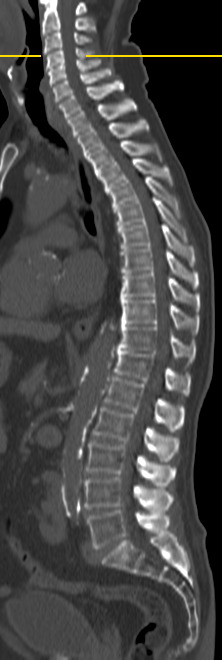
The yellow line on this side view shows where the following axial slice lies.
Level: C4.
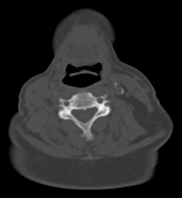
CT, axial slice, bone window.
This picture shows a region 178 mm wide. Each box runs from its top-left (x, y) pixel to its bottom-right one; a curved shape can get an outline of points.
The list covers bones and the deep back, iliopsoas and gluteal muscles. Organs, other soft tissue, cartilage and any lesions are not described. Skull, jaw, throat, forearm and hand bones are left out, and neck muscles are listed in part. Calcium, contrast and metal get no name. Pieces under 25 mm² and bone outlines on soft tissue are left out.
C4 vertebra at (57, 92) to (111, 139).